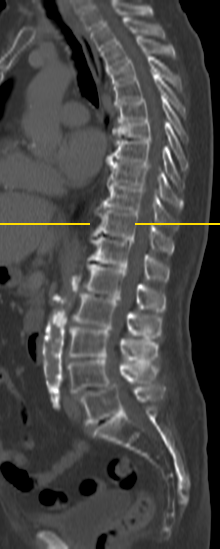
Sagittal CT along the spine; the yellow line, broken over the vertebra, marks the level of the next picture.
The line runs through the body of T11.
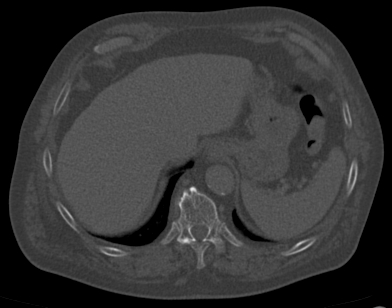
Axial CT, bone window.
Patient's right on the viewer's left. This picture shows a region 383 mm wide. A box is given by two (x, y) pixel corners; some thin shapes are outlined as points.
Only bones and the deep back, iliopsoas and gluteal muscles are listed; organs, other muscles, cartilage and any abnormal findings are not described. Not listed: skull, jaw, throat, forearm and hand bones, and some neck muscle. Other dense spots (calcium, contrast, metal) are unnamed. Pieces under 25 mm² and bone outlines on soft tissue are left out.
On this slice:
- Part of T10: (193, 245)-(206, 267)
- T11: (176, 186)-(224, 250)
- Left rib 8: (342, 102)-(350, 125)
- Left rib 9: (348, 159)-(357, 193)
- Left rib 10: (284, 236)-(317, 255)
- Left rib 11: (220, 224)-(243, 246)
- Right rib 7: (54, 83)-(69, 112)
- Right rib 8: (44, 148)-(50, 175)
- Right rib 9: (56, 200)-(76, 230)
- Right rib 10: (97, 247)-(126, 255)
- Right rib 11: (161, 223)-(177, 243)
- Left paraspinal muscles: (205, 248)-(266, 273)
- Right paraspinal muscles: (128, 248)-(193, 275)